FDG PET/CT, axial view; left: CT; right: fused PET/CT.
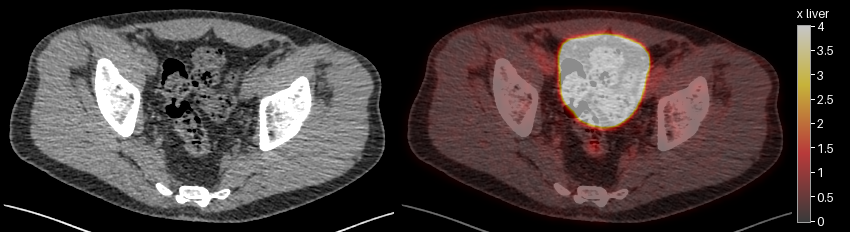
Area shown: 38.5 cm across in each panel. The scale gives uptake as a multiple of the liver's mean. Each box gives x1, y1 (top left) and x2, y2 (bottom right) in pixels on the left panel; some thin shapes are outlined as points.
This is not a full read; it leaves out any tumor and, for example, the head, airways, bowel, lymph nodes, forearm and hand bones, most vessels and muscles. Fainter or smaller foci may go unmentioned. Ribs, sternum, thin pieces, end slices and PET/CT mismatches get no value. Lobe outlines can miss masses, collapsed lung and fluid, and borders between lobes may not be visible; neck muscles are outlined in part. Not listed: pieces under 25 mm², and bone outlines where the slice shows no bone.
Pelvis.
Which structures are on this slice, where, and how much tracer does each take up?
Left external iliac or femoral artery at x1=255 y1=64 x2=268 y2=75. The right external iliac artery is at x1=136 y1=45 x2=146 y2=55. Left external iliac vein at x1=241 y1=72 x2=258 y2=98. Right external iliac vein: x1=144 y1=55 x2=157 y2=75. The left gluteus maximus is at outline 358,125 363,125 362,146 342,171 249,203 233,201 235,193 256,176 284,162 300,161 326,152, about 0.3 x liver. Right gluteus maximus outline 38,119 51,122 64,132 128,162 152,185 155,197 151,201 139,200 117,184 49,154 36,141: about 0.3 x liver. Left gluteus medius, x1=295 y1=68 x2=366 y2=157, about 0.3 x liver. Right gluteus medius x1=35 y1=44 x2=88 y2=135: about 0.3 x liver. The left gluteus minimus is at outline 327,75 332,75 332,80 326,87 323,123 311,138 293,144 303,131 313,102 323,91, about 0.4 x liver. The right gluteus minimus is at outline 75,48 83,52 83,74 104,124 85,111 76,94 69,66, about 0.5 x liver. Left iliopsoas muscle, x1=259 y1=48 x2=316 y2=92, about 0.4 x liver. Right iliopsoas muscle, x1=90 y1=30 x2=143 y2=83, about 0.4 x liver. Left iliac bone and acetabulum x1=259 y1=76 x2=311 y2=151: about 0.5 x liver. Right iliac bone and acetabulum x1=95 y1=58 x2=138 y2=137: about 0.5 x liver. Sacrum, x1=176 y1=185 x2=229 y2=206 and x1=156 y1=184 x2=171 y2=195, about 0.3 x liver.
Further areas of uptake in the abdomen or pelvis: x1=160 y1=33 x2=251 y2=128; peak above the display maximum of 4 x liver.